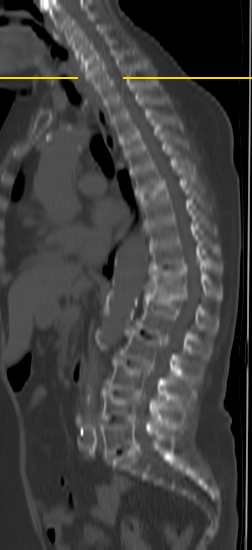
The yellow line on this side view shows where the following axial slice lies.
The line crosses the C7 vertebral body.
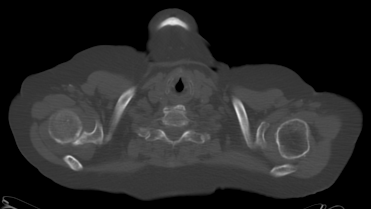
CT, axial slice, bone window.
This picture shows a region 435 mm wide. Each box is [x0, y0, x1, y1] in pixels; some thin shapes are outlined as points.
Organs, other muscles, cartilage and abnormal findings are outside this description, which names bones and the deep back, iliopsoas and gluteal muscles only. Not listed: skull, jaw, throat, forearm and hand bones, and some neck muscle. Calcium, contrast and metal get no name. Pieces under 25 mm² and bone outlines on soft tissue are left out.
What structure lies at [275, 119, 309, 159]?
Left humerus.
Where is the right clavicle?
Outline 131,88 133,88 133,94 114,125 112,120 116,105 120,97 and [103, 133, 110, 142].
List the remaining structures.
Part of T1: [145, 129, 168, 140] and [183, 131, 203, 143]
Right deep back muscles: [143, 141, 166, 160]
Right rib: [137, 127, 149, 136]
Left clavicle: outline 235,100 244,109 249,133 256,149 252,149 245,139 235,109
Left rib: [203, 134, 208, 138]
Left scapula: [254, 123, 274, 151] and [272, 162, 295, 175]
Left deep back muscles: [177, 143, 199, 161]
Part of C6: [171, 105, 183, 108]
Right humerus: [48, 109, 83, 144]
C7 vertebra: [160, 108, 193, 126] and [167, 136, 185, 145]
Right scapula: [73, 121, 103, 145] and [63, 155, 81, 169]